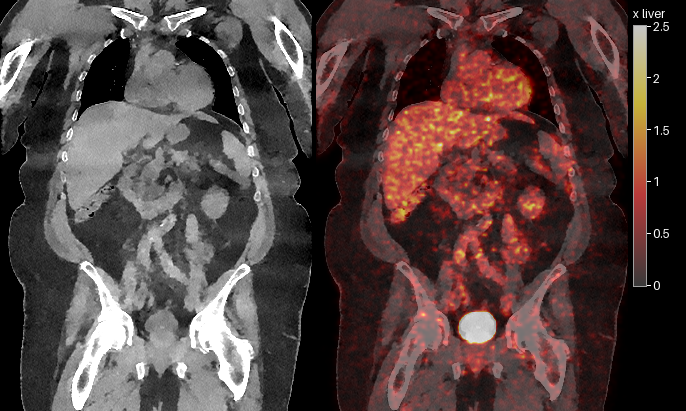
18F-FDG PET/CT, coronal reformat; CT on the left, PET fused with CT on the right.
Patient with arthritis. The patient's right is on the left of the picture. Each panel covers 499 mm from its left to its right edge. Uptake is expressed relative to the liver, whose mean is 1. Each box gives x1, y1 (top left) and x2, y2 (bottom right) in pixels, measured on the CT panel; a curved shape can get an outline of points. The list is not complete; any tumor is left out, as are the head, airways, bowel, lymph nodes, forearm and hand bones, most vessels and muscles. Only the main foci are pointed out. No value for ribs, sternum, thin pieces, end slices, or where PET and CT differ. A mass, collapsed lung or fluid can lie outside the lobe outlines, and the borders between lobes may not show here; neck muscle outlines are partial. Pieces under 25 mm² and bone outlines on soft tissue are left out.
The plane lies in the middle of the trunk.
[{"structure": "bladder", "location": "x1=145 y1=311 x2=177 y2=334", "uptake": "peak above the display maximum of 2.5 x liver"}, {"structure": "left kidney", "location": "x1=201 y1=184 x2=228 y2=218"}, {"structure": "liver", "location": "x1=66 y1=101 x2=186 y2=209", "uptake": "mean uptake on this slice 1.0 times the whole liver's mean"}, {"structure": "lower lobe of the left lung", "location": "x1=227 y1=115 x2=240 y2=124"}, {"structure": "lower lobe of the right lung", "location": "x1=77 y1=112 x2=79 y2=115"}, {"structure": "middle lobe of the right lung", "location": "x1=79 y1=71 x2=123 y2=111", "uptake": "about 0.1 x liver"}, {"structure": "upper lobe of the left lung", "location": "outline 186,36 195,36 205,41 221,57 228,71 237,114 226,115 213,108 216,98 216,82 206,66 192,59 190,55 175,44 180,37", "uptake": "about 0.2 x liver"}, {"structure": "upper lobe of the right lung", "location": "x1=86 y1=37 x2=128 y2=75", "uptake": "about 0.2 x liver"}, {"structure": "pancreas", "location": "x1=135 y1=164 x2=160 y2=198 and x1=172 y1=150 x2=200 y2=170 and x1=152 y1=152 x2=162 y2=164", "uptake": "about 0.6 x liver"}, {"structure": "spleen", "location": "x1=222 y1=130 x2=251 y2=175"}, {"structure": "stomach with its contents", "location": "x1=166 y1=122 x2=189 y2=143", "uptake": "about 0.8 x liver; within 1 cm of its outline or inside it: peak above the display maximum of 2.5 x liver"}, {"structure": "heart muscle", "location": "outline 190,61 201,65 207,72 213,85 213,98 210,103 201,109 179,110 169,103 164,91 168,92 180,104 186,106 201,104 208,91 204,76 195,68 186,68 177,75 171,73 171,69 176,65", "uptake": "about 0.9 x liver"}, {"structure": "right atrium", "location": "x1=124 y1=70 x2=163 y2=106", "uptake": "about 0.7 x liver"}, {"structure": "left ventricle", "location": "x1=164 y1=69 x2=207 y2=105", "uptake": "about 1.0 x liver"}, {"structure": "right ventricle", "location": "x1=157 y1=95 x2=167 y2=105 and x1=159 y1=91 x2=162 y2=94"}, {"structure": "aorta", "location": "x1=135 y1=42 x2=164 y2=85 and x1=166 y1=214 x2=174 y2=224", "uptake": "about 0.7 x liver"}, {"structure": "left iliac artery", "location": "outline 168,259 180,272 182,272 187,279 186,283 177,279 175,276 169,275 169,272 165,271 164,269", "uptake": "about 0.7 x liver"}, {"structure": "right common iliac artery", "location": "x1=139 y1=234 x2=153 y2=269", "uptake": "about 0.9 x liver"}, {"structure": "right iliac artery", "location": "x1=133 y1=285 x2=142 y2=300"}, {"structure": "left common iliac vein", "location": "x1=155 y1=240 x2=168 y2=266"}, {"structure": "left iliac vein", "location": "x1=185 y1=295 x2=193 y2=310"}, {"structure": "right iliac vein", "location": "x1=134 y1=299 x2=143 y2=309"}, {"structure": "IVC", "location": "x1=152 y1=226 x2=154 y2=229"}, {"structure": "portal or splenic vein", "location": "x1=146 y1=161 x2=164 y2=169 and x1=129 y1=139 x2=137 y2=146 and x1=166 y1=159 x2=173 y2=165"}, {"structure": "pulmonary artery", "location": "x1=153 y1=50 x2=172 y2=66", "uptake": "about 0.7 x liver"}, {"structure": "left gluteus medius", "location": "x1=237 y1=280 x2=253 y2=330", "uptake": "about 0.2 x liver"}, {"structure": "right gluteus medius", "location": "x1=65 y1=284 x2=86 y2=329", "uptake": "about 0.2 x liver"}, {"structure": "left gluteus minimus", "location": "x1=226 y1=284 x2=241 y2=331", "uptake": "about 0.2 x liver"}, {"structure": "right gluteus minimus", "location": "x1=82 y1=274 x2=98 y2=328", "uptake": "about 0.2 x liver"}, {"structure": "left iliopsoas muscle", "location": "x1=190 y1=264 x2=235 y2=310", "uptake": "about 0.2 x liver"}, {"structure": "right iliopsoas muscle", "location": "x1=97 y1=266 x2=134 y2=309", "uptake": "about 0.2 x liver"}, {"structure": "left iliac bone and acetabulum", "location": "outline 243,262 249,266 249,269 247,273 235,281 228,291 221,309 223,311 221,314 223,315 224,324 218,325 212,321 203,328 197,329 193,335 195,340 195,348 193,348 190,325 194,316 219,294 235,270", "uptake": "about 0.3 x liver"}, {"structure": "left ischiopubic ramus", "location": "x1=177 y1=361 x2=185 y2=378", "uptake": "about 0.2 x liver"}, {"structure": "right iliac bone and acetabulum", "location": "outline 85,260 93,266 103,282 104,288 111,296 113,303 129,316 132,322 130,344 127,344 127,334 118,325 109,321 101,323 98,320 102,305 98,287 93,277 81,268 80,262", "uptake": "about 0.5 x liver"}, {"structure": "right ischiopubic ramus and ischium", "location": "x1=135 y1=362 x2=143 y2=378"}, {"structure": "left clavicle", "location": "x1=165 y1=6 x2=206 y2=29", "uptake": "about 0.3 x liver"}, {"structure": "right clavicle", "location": "x1=110 y1=6 x2=146 y2=28", "uptake": "about 0.3 x liver"}, {"structure": "left femur", "location": "x1=198 y1=322 x2=252 y2=399", "uptake": "about 0.3 x liver"}, {"structure": "right femur", "location": "x1=71 y1=320 x2=125 y2=409", "uptake": "about 0.2 x liver"}, {"structure": "left humerus", "location": "x1=273 y1=14 x2=302 y2=76", "uptake": "about 0.2 x liver"}, {"structure": "right humerus", "location": "x1=0 y1=39 x2=31 y2=96", "uptake": "about 0.3 x liver"}, {"structure": "right ribs", "location": "x1=121 y1=30 x2=125 y2=38 and x1=104 y1=39 x2=111 y2=45 and x1=88 y1=54 x2=95 y2=63 and x1=80 y1=72 x2=86 y2=79 and x1=76 y1=91 x2=81 y2=99 and x1=72 y1=110 x2=76 y2=120 and x1=66 y1=129 x2=72 y2=139 and x1=62 y1=152 x2=67 y2=160 and x1=61 y1=172 x2=64 y2=180"}, {"structure": "left ribs", "location": "x1=186 y1=30 x2=190 y2=35 and x1=200 y1=36 x2=208 y2=41 and x1=216 y1=50 x2=224 y2=56 and x1=227 y1=66 x2=232 y2=75 and x1=232 y1=87 x2=237 y2=95 and x1=238 y1=105 x2=243 y2=114 and x1=243 y1=122 x2=248 y2=133 and x1=247 y1=146 x2=253 y2=155 and x1=252 y1=167 x2=258 y2=176 and x1=254 y1=191 x2=259 y2=200"}]
Increased uptake in or close to the bladder lies at x1=143 y1=312 x2=179 y2=343; peak above the display maximum of 2.5 x liver. The bladder's uptake reaches beyond its CT outline.